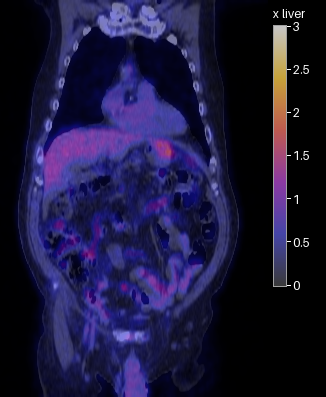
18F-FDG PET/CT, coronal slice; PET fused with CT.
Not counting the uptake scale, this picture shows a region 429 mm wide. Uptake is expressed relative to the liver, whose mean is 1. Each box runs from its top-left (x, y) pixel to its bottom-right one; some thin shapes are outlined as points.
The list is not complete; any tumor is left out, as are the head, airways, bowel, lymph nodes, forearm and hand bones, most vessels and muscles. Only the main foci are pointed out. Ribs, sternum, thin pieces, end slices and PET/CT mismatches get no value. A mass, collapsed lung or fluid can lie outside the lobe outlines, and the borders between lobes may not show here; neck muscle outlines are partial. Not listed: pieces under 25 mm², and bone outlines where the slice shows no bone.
The plane lies in the front part of the trunk.
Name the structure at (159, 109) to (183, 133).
Left ventricle, about 0.6 x liver.
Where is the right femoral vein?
At (91, 331) to (93, 340).
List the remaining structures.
Right femoral artery: (84, 325) to (88, 337)
Left ribs: (167, 34) to (175, 43) and (182, 50) to (186, 58) and (189, 63) to (194, 71) and (193, 81) to (198, 93) and (199, 103) to (203, 115) and (205, 128) to (210, 143)
Sternum: (115, 16) to (152, 37)
Left clavicle: (142, 6) to (154, 18)
Portal or splenic vein: (99, 153) to (104, 162)
Right atrium: (101, 88) to (123, 124); about 0.7 x liver
Aorta: (122, 69) to (131, 80)
Right pubic bone near the pubic tubercle: (114, 331) to (128, 340)
Left pubic bone near the pubic tubercle: (135, 331) to (141, 337)
Right iliac bone: (53, 284) to (55, 287)
Pulmonary artery: (138, 81) to (152, 90)
Right clavicle: (111, 3) to (127, 18); about 0.4 x liver
Pancreas: (113, 159) to (140, 187); about 0.4 x liver
Stomach with its contents: (144, 141) to (170, 165); about 0.9 x liver
Right ribs: (83, 28) to (90, 33) and (74, 44) to (77, 49) and (64, 56) to (69, 65) and (59, 78) to (63, 87) and (53, 100) to (58, 108) and (46, 119) to (51, 130) and (37, 147) to (42, 158)
Upper lobe of the left lung: outline (138, 38) (145, 38) (146, 41) (151, 41) (152, 44) (161, 44) (162, 41) (167, 41) (173, 47) (177, 47) (181, 53) (191, 75) (192, 90) (195, 94) (205, 143) (208, 147) (208, 162) (206, 150) (198, 140) (197, 134) (193, 133) (188, 119) (183, 115) (182, 109) (165, 99) (158, 88) (155, 87) (155, 84) (148, 77) (145, 77) (135, 49) (135, 41); about 0.2 x liver
Heart muscle: (149, 103) to (186, 137)
Liver: outline (68, 131) (115, 131) (116, 134) (135, 134) (136, 138) (154, 138) (154, 140) (144, 140) (143, 143) (132, 146) (131, 149) (127, 150) (123, 158) (109, 158) (108, 152) (102, 152) (92, 165) (88, 165) (87, 168) (81, 168) (77, 174) (73, 174) (69, 178) (68, 187) (48, 203) (47, 218) (42, 218) (45, 156) (55, 138) (58, 138) (59, 134) (67, 134); here 0.9 times the whole liver's mean
Upper lobe of the right lung: (65, 28) to (124, 87); about 0.2 x liver
Middle lobe of the right lung: (52, 84) to (104, 127); about 0.2 x liver
Lower lobe of the right lung: outline (61, 125) (74, 125) (74, 127) (69, 127) (68, 130) (62, 130) (61, 133) (56, 133) (55, 137) (53, 137) (48, 144) (47, 149) (45, 149) (45, 144) (48, 143) (51, 128) (60, 128) and (78, 122) to (85, 124)
Gallbladder: (70, 172) to (89, 183)
Right ventricle: (120, 88) to (162, 137); about 0.7 x liver